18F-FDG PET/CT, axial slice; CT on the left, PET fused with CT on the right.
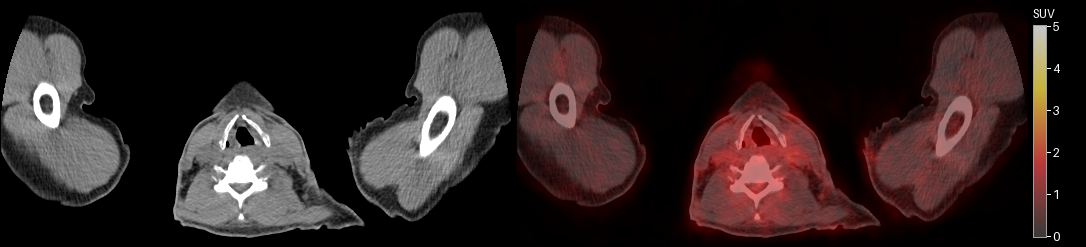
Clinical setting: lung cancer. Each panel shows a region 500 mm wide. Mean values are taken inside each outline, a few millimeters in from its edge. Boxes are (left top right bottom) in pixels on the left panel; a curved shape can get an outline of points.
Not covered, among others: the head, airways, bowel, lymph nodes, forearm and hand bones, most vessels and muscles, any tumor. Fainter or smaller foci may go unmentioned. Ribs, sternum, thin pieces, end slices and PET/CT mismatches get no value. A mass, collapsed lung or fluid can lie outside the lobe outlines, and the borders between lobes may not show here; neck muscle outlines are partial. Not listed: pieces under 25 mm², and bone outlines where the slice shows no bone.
Middle of the neck.
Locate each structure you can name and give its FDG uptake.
[{"structure": "left paraspinal muscles (part)", "location": "(249 195 268 217)", "uptake": "mean SUV 1.2"}, {"structure": "right paraspinal muscles (part)", "location": "(212 201 230 216)"}, {"structure": "left humerus", "location": "(419 96 455 157)", "uptake": "mean SUV 0.8"}, {"structure": "right humerus", "location": "(34 82 60 128)", "uptake": "mean SUV 0.6"}, {"structure": "cervical vertebrae (parts of two levels)", "location": "(235 157 248 159) and (214 160 267 205)"}]